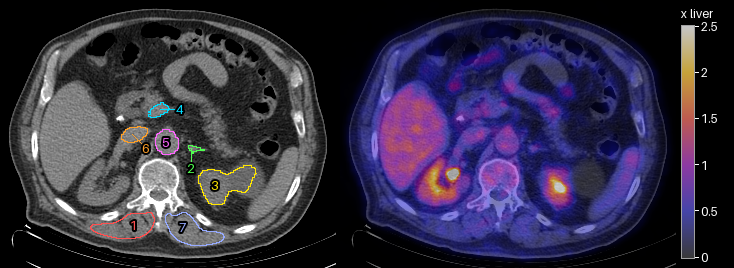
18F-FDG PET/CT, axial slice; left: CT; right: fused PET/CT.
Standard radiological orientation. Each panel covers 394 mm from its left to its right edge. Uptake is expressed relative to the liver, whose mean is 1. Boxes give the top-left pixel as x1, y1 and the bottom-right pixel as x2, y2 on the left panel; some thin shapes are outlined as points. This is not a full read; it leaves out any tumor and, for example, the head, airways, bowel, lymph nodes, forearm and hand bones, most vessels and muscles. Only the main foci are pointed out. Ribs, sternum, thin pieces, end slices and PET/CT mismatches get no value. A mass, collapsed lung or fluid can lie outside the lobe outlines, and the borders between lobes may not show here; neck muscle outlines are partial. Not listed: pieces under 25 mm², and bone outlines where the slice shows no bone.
The slice passes through the abdomen.
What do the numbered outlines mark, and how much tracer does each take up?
1: right deep back muscles, mean uptake 0.5 times the liver's
2: left adrenal gland
3: left kidney, mean uptake 1.7 times the liver's
4: portal and splenic vein
5: aorta, mean uptake 0.9 times the liver's
6: inferior vena cava, mean uptake 0.9 times the liver's
7: left deep back muscles, mean uptake 0.4 times the liver's
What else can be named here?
Right kidney: x1=78 y1=159 x2=129 y2=205; mean uptake 1.4 times the liver's
Liver: x1=39 y1=82 x2=110 y2=191; here 1.1 times the whole liver's mean
Pancreas: x1=201 y1=106 x2=242 y2=157 and x1=137 y1=90 x2=161 y2=114; mean uptake 0.4 times the liver's
Spleen: x1=248 y1=147 x2=297 y2=219; mean uptake 0.6 times the liver's
Stomach: x1=144 y1=81 x2=152 y2=87
Vertebra: x1=127 y1=159 x2=187 y2=217; mean uptake 0.8 times the liver's
Right ribs: x1=40 y1=91 x2=48 y2=102 and x1=32 y1=132 x2=36 y2=158 and x1=56 y1=198 x2=75 y2=214 and x1=101 y1=212 x2=117 y2=219
Left ribs: x1=294 y1=118 x2=304 y2=135 and x1=286 y1=177 x2=299 y2=201 and x1=197 y1=215 x2=211 y2=225 and x1=234 y1=225 x2=255 y2=233
Increased uptake in or close to the left kidney lies at x1=212 y1=179 x2=225 y2=192; peak above 2.5 times the liver's mean, the top of the scale. On PET there is increased uptake at x1=91 y1=170 x2=100 y2=192 and x1=107 y1=168 x2=118 y2=179, in or next to the right kidney (highest among them: peak above 2.5 times the liver's mean, the top of the scale).